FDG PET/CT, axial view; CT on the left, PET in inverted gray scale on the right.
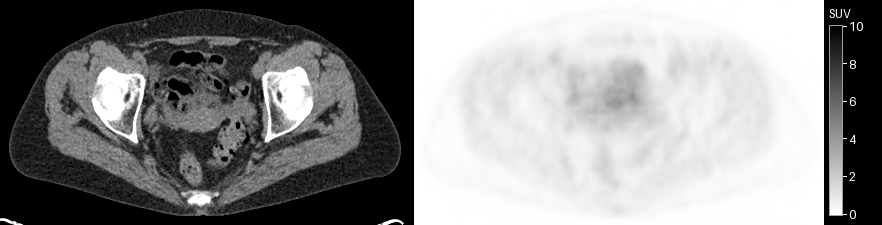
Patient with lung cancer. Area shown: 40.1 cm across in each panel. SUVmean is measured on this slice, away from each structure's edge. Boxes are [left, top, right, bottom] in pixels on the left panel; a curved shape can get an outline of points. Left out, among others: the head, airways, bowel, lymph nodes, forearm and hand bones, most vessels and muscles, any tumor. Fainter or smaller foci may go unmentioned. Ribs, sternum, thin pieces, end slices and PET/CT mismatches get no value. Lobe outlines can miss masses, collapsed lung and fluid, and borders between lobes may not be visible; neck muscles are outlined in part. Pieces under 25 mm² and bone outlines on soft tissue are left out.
The slice passes through the pelvis.
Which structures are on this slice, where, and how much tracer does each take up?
On this slice:
- Left external iliac or femoral artery: [261, 51, 271, 59]
- Right external iliac or femoral artery: [132, 51, 142, 61]
- Left external iliac or femoral vein: [252, 59, 263, 78]
- Right external iliac or femoral vein: [141, 59, 148, 73]
- Left gluteus maximus: outline 354,125 359,132 356,144 342,155 298,168 240,198 226,199 224,196 230,183 275,152; SUVmean 0.8
- Right gluteus maximus: outline 53,120 76,126 122,149 168,182 176,192 176,199 167,201 94,162 61,150 50,139; SUVmean 0.8
- Left gluteus medius: [318, 75, 354, 133]; SUVmean 0.9
- Right gluteus medius: [44, 65, 72, 121]; SUVmean 1.0
- Left gluteus minimus: [307, 72, 333, 124]; SUVmean 1.0
- Right gluteus minimus: outline 80,72 86,96 99,119 97,122 90,118 70,94 70,85; SUVmean 1.1
- Left iliopsoas: [267, 45, 313, 70]; SUVmean 1.1
- Right iliopsoas: [95, 45, 139, 71]; SUVmean 1.0
- Left ilium and acetabulum: [263, 68, 311, 141]; SUVmean 0.6
- Right ilium and acetabulum: [93, 68, 145, 142]; SUVmean 0.7
- Coccyx or lowest sacrum: [189, 191, 209, 204]
- Left femur: [282, 86, 304, 107]
- Right femur: [98, 85, 124, 108]